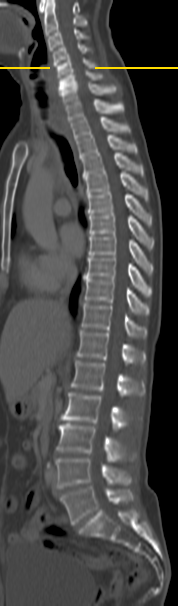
The yellow line on this side view shows where the following axial slice lies.
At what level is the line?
The line runs through the body of C5.
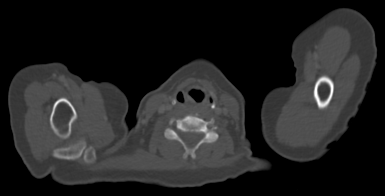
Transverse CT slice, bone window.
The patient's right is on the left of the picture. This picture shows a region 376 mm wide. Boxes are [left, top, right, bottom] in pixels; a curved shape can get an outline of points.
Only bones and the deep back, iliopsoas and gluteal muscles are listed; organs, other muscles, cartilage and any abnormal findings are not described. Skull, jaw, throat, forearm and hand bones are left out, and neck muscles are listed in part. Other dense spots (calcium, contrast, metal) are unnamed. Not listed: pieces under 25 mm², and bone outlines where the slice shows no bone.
[{"structure": "C5 vertebra", "location": "outline 186,116 195,116 203,121 213,119 213,123 205,126 208,132 218,135 216,140 200,143 193,152 195,157 190,154 183,157 186,150 182,142 165,137 178,136 188,149 193,149 205,133 183,131 177,128 176,120 169,123 172,118"}, {"structure": "part of C6", "location": "[165, 129, 176, 135]"}, {"structure": "right clavicle", "location": "[83, 148, 95, 162]"}, {"structure": "left humerus", "location": "[313, 75, 333, 110]"}, {"structure": "right humerus", "location": "[50, 97, 77, 140]"}, {"structure": "right scapula", "location": "[53, 140, 85, 159]"}, {"structure": "left deep back muscles (part)", "location": "[199, 149, 208, 158]"}, {"structure": "right deep back muscles (part)", "location": "[163, 149, 176, 158]"}]